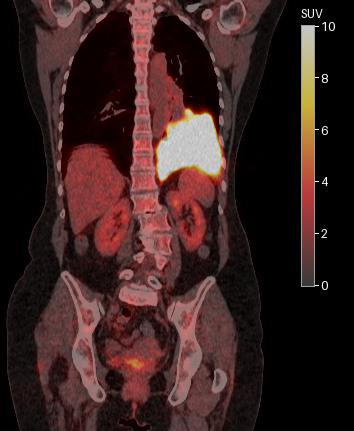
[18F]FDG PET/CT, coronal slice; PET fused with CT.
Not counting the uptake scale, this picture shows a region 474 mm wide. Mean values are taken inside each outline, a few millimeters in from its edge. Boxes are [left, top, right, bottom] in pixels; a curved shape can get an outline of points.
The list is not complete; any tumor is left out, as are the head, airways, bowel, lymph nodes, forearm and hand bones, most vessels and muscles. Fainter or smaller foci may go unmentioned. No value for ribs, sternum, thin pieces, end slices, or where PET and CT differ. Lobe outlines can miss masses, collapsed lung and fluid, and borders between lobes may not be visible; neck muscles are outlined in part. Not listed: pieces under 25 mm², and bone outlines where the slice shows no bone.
The plane lies in the middle of the trunk.
Structures:
- Urinary bladder: [127, 356, 133, 361]
- Left kidney: [166, 191, 205, 250]; SUVmean 3.0
- Right kidney: [93, 197, 129, 254]; SUVmean 2.9
- Liver: [64, 148, 124, 233]; SUVmean 2.3
- Left lower lobe: [212, 120, 217, 140] and [162, 131, 168, 140]
- Right lower lobe: [62, 73, 134, 177]; SUVmean 0.5
- Left upper lobe: [153, 17, 218, 125]; SUVmean 0.4
- Right upper lobe: [65, 11, 133, 93]; SUVmean 0.4
- Spleen: [178, 169, 214, 207]; SUVmean 2.5
- Aorta: [150, 54, 169, 138]; SUVmean 1.8
- Right gluteus maximus: [36, 324, 51, 379] and [51, 403, 61, 426]; SUVmean 0.9
- Left gluteus medius: [201, 285, 233, 366]; SUVmean 0.9
- Right gluteus medius: [45, 277, 72, 348]; SUVmean 0.9
- Left gluteus minimus: [199, 334, 207, 348]
- Left psoas: [167, 234, 179, 282] and [170, 219, 172, 226]; SUVmean 1.1
- Left iliacus: [180, 289, 194, 301]
- Right psoas: [118, 221, 133, 259]; SUVmean 1.1
- Right iliacus: [78, 281, 94, 297]
- Left ilium, acetabulum and ischium: outline 208,275 212,275 214,280 200,302 193,328 195,340 200,349 200,361 189,379 185,398 172,406 168,400 168,395 175,385 181,342 175,322 171,319 172,313 177,302 188,304 194,299 201,283; SUVmean 1.4
- Right ilium, acetabulum and ischium: outline 64,270 77,283 81,295 88,302 95,300 97,307 99,318 92,328 90,340 92,355 94,356 95,379 104,392 104,398 101,402 93,400 88,394 88,390 81,379 81,373 73,361 72,350 76,335 79,333 79,319 70,290 60,274; SUVmean 1.4
- Sacrum: [119, 287, 156, 304] and [167, 305, 170, 314]; SUVmean 1.8
- Left clavicle: [187, 4, 197, 12]
- Right clavicle: [92, 0, 101, 6]
- Left femur: [212, 369, 225, 393]; SUVmean 0.7
- Left humerus: [218, 0, 244, 29]; SUVmean 0.7
- Right humerus: [49, 0, 73, 18]; SUVmean 0.6
- Left scapula: [217, 21, 230, 35] and [202, 9, 211, 20]; SUVmean 1.2
- Right scapula: outline 84,0 88,6 86,12 78,10 69,25 65,25 64,27 59,25 57,19 66,17 74,6 78,6; SUVmean 1.1
- Vertebrae (parts of 18 levels): [135, 0, 155, 6] and [131, 4, 153, 18] and [132, 21, 151, 33] and [133, 34, 150, 46] and [134, 47, 149, 59] and [135, 60, 147, 74] and [135, 75, 146, 87] and [135, 88, 147, 100] and [134, 103, 149, 117] and [133, 118, 151, 132] and [133, 135, 152, 151] and [130, 154, 153, 170] and [130, 172, 156, 190] and [131, 191, 160, 213] and [138, 212, 169, 233] and [140, 234, 170, 254] and [133, 253, 143, 261] and [154, 255, 166, 269] and [119, 270, 132, 278] and [147, 275, 160, 288] and [131, 283, 145, 288]; SUVmean 2.4
- Right ribs: [126, 4, 131, 8] and [95, 13, 106, 21] and [79, 34, 86, 40] and [69, 56, 72, 65] and [64, 71, 68, 80] and [62, 84, 66, 93] and [60, 103, 63, 111] and [59, 122, 62, 130] and [59, 141, 61, 151] and [57, 161, 59, 170] and [58, 186, 61, 194] and [60, 208, 63, 216]
- Left ribs: [156, 6, 161, 12] and [178, 15, 189, 23] and [153, 19, 155, 23] and [197, 32, 203, 40] and [210, 52, 214, 61] and [214, 67, 218, 76] and [217, 82, 221, 91] and [218, 99, 222, 108] and [218, 116, 222, 125] and [219, 137, 222, 147] and [222, 157, 224, 168] and [222, 182, 225, 190] and [218, 204, 221, 213]
On PET there is increased uptake at [125, 360, 142, 368], in or next to the urinary bladder (peak SUV 6.1 in this picture). Increased uptake in or close to the left kidney lies at [173, 201, 177, 205], [193, 206, 196, 213] and [198, 219, 199, 224]; highest among them: peak SUV 4.9 in this picture. Increased uptake in or close to the right kidney lies at [114, 234, 117, 239] and [122, 216, 125, 218]; brightest of these: peak SUV 4.3 in this picture.
An area of increased uptake lies in the chest, left of the midline, next to the left upper lobe and the spleen, covering [154, 107, 222, 181]; peak above SUV 10, the top of the scale.